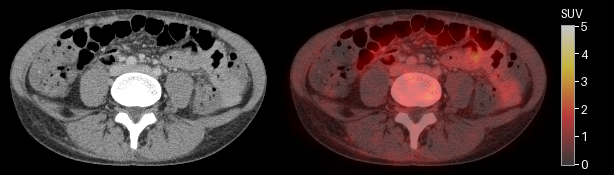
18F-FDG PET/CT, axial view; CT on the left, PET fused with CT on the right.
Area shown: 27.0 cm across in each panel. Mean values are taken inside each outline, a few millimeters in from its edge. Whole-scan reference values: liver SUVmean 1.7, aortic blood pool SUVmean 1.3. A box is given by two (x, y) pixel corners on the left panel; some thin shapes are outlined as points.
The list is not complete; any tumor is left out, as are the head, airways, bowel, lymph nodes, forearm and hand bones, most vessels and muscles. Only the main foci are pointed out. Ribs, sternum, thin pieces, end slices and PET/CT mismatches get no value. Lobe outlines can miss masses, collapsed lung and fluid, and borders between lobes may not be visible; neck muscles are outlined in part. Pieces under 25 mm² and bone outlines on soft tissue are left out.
Abdominal level.
Structures:
- Left common iliac artery: (153, 67)-(161, 74)
- Right common iliac artery: (126, 57)-(136, 65)
- Left common iliac vein: (130, 64)-(152, 73)
- Right common iliac vein: (111, 63)-(127, 74)
- Left deep back muscles: (142, 120)-(199, 159); SUVmean 0.6
- Right deep back muscles: (68, 118)-(127, 157); SUVmean 0.6
- Left psoas: (166, 74)-(190, 108); SUVmean 0.6
- Right psoas: (82, 66)-(109, 105); SUVmean 0.6
- Vertebra: (111, 74)-(159, 105) and outline (119, 114) (127, 115) (133, 124) (139, 123) (143, 115) (153, 115) (152, 122) (146, 123) (136, 137) (135, 148) (131, 146) (128, 127) (116, 120); SUVmean 1.6